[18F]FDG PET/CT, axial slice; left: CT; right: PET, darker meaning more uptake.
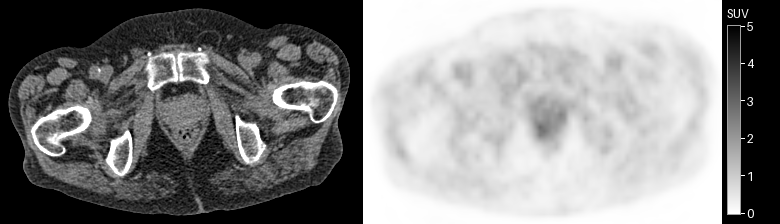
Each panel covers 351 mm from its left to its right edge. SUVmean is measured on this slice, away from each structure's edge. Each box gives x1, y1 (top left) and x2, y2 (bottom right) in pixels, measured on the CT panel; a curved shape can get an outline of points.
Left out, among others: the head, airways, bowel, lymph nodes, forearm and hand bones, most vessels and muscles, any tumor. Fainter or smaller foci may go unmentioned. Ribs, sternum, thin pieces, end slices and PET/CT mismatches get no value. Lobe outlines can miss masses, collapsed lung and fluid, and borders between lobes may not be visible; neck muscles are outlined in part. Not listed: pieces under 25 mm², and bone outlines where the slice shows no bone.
Pelvic level.
Left femoral artery at x1=253 y1=54 x2=260 y2=62. The right femoral artery is at x1=90 y1=66 x2=100 y2=78. Left femoral vein: x1=241 y1=57 x2=249 y2=64. Right femoral vein: x1=101 y1=66 x2=109 y2=76. Left gluteus maximus, x1=215 y1=131 x2=325 y2=192, SUVmean 0.6. The right gluteus maximus is at x1=42 y1=159 x2=171 y2=199, SUVmean 0.7. Left iliopsoas, x1=269 y1=63 x2=288 y2=79, SUVmean 0.9. Right iliopsoas, x1=67 y1=80 x2=87 y2=98, SUVmean 1.0. Left ischium x1=236 y1=116 x2=265 y2=164: SUVmean 0.9. Left pubic bone x1=178 y1=53 x2=209 y2=84: SUVmean 1.1. The right pubic bone is at x1=145 y1=53 x2=175 y2=90, SUVmean 1.1. The right ischium is at x1=105 y1=131 x2=132 y2=175, SUVmean 0.7. Left femur x1=272 y1=81 x2=337 y2=122: SUVmean 0.5. Right femur x1=31 y1=105 x2=92 y2=155: SUVmean 0.4.